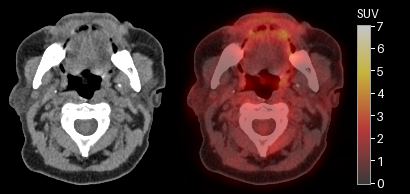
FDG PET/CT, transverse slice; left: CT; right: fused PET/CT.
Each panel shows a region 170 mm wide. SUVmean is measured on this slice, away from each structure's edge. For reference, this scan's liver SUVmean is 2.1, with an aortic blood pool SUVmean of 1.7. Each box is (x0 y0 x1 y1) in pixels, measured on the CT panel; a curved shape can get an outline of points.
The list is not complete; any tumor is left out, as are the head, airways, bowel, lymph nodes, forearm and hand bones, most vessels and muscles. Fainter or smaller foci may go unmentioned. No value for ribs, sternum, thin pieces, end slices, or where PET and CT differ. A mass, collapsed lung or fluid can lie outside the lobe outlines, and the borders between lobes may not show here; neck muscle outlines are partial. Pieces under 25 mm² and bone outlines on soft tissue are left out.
Level of the upper cervical spine.
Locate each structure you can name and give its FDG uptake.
Cervical vertebra (62 103 109 157): SUVmean 1.8.
There is a focus of increased uptake at the level of the upper neck, over 4 cm in front of the spine (peak SUV 3.7 in this picture), at (98 29 111 41). There is a focus of increased uptake at the level of the upper neck, over 4 cm in front of the spine (peak SUV 3.2 in this picture), at (110 48 118 61). A focus of increased uptake lies at the level of the upper neck, over 4 cm in front of the spine, near the midline, at (70 31 96 38); peak SUV 3.1 in this picture.